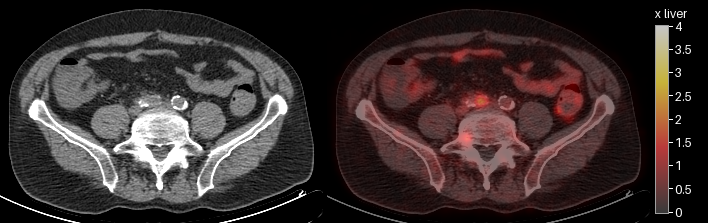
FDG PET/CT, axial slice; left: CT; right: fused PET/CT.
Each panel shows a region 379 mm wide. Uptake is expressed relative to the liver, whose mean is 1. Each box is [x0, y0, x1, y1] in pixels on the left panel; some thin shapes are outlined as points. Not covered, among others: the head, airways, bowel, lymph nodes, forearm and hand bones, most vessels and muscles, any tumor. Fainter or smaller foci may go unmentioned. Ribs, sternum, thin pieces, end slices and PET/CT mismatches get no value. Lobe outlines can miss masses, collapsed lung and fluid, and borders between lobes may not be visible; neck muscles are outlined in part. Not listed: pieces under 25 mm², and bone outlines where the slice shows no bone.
Pelvis.
| Structure | Location | Uptake |
|---|---|---|
| left common iliac artery | [171, 96, 187, 109] | - |
| right common iliac artery | [137, 95, 160, 106] | - |
| left common iliac vein | [153, 102, 170, 108] | - |
| right common iliac vein | [129, 105, 140, 115] | - |
| left deep back muscles | [166, 171, 194, 201] | mean uptake 0.4 times the liver's |
| right deep back muscles | [119, 164, 153, 199] | mean uptake 0.3 times the liver's |
| left gluteus medius | outline 278,119 278,134 262,159 252,169 234,179 218,180 216,174 221,164 | mean uptake 0.3 times the liver's |
| right gluteus medius | outline 40,126 56,133 88,155 95,163 98,175 93,177 61,164 41,134 | mean uptake 0.3 times the liver's |
| left psoas | [191, 103, 223, 136] | mean uptake 0.3 times the liver's |
| left iliacus | outline 258,117 260,117 248,129 226,142 218,144 218,141 222,137 | - |
| right psoas | [92, 105, 127, 137] | mean uptake 0.4 times the liver's |
| right iliacus | [61, 122, 91, 139] | - |
| left ilium | outline 275,95 284,101 286,111 252,138 232,149 217,164 212,176 212,187 199,195 197,181 209,154 256,125 264,117 269,101 | mean uptake 0.5 times the liver's |
| right ilium | outline 35,100 44,103 49,115 59,125 104,149 117,176 111,191 103,182 97,161 84,148 68,141 30,116 29,109 | mean uptake 0.5 times the liver's |
| vertebra | [114, 109, 201, 189] | mean uptake 0.6 times the liver's |